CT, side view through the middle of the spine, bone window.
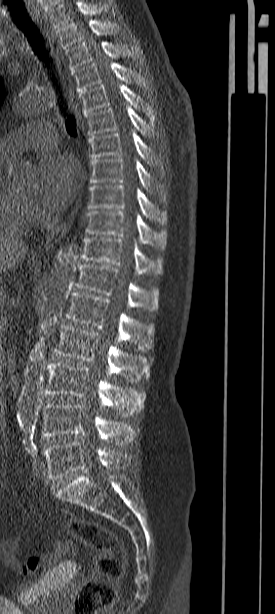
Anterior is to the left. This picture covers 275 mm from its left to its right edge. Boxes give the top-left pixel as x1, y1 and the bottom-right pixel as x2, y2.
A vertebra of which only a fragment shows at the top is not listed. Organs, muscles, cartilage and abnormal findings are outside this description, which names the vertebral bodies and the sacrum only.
Vertebral levels from the top down:
- C7: x1=43 y1=0 x2=51 y2=8 (only partly shown)
- T1: x1=50 y1=7 x2=68 y2=25
- T2: x1=58 y1=25 x2=79 y2=46
- T3: x1=68 y1=45 x2=91 y2=66
- T4: x1=75 y1=66 x2=98 y2=88
- T5: x1=82 y1=88 x2=107 y2=109
- T6: x1=88 y1=110 x2=115 y2=133
- T7: x1=91 y1=134 x2=121 y2=156
- T8: x1=92 y1=159 x2=123 y2=182
- T9: x1=91 y1=185 x2=123 y2=208
- T10: x1=89 y1=212 x2=123 y2=233
- T11: x1=85 y1=239 x2=121 y2=261
- T12: x1=79 y1=265 x2=116 y2=292
- L1: x1=69 y1=293 x2=107 y2=325
- L2: x1=58 y1=326 x2=98 y2=360
- L3: x1=47 y1=363 x2=88 y2=395
- L4: x1=43 y1=405 x2=81 y2=437
- L5: x1=46 y1=443 x2=84 y2=477
- Sacrum and coccyx: x1=56 y1=476 x2=149 y2=604